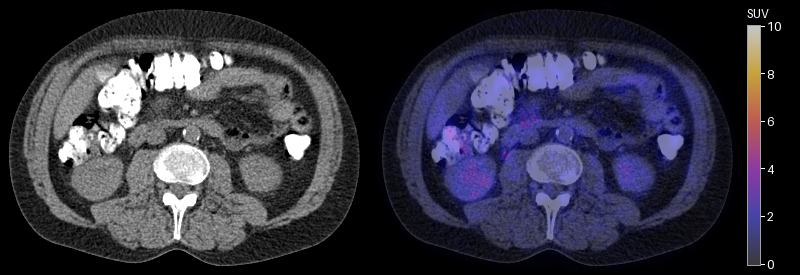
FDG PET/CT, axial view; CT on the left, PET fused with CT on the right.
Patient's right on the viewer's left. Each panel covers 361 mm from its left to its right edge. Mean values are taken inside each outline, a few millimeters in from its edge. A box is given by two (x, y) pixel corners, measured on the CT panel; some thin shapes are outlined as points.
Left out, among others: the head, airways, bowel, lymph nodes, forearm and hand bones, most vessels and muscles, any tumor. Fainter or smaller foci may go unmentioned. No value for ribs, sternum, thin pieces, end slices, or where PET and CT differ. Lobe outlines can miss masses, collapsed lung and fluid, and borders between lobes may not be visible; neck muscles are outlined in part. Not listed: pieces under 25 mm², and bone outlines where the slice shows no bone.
The slice passes through the abdomen.
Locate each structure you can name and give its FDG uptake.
Outlined structures:
Gallbladder: (98, 63)-(111, 78)
Left kidney: (240, 154)-(281, 192); mean SUV 2.0
Right kidney: (72, 159)-(122, 199); mean SUV 2.3
Liver: (54, 66)-(99, 138)
Aorta: (183, 126)-(201, 141)
IVC: (148, 129)-(165, 144)
Left paraspinal muscles: (185, 203)-(242, 247); mean SUV 0.8
Right paraspinal muscles: (112, 203)-(171, 245); mean SUV 0.7
Left psoas muscle: (211, 156)-(231, 192); mean SUV 1.0
Right psoas muscle: (126, 151)-(151, 192); mean SUV 1.3
Vertebra: (154, 145)-(208, 184) and outline (165, 194) (176, 197) (178, 202) (186, 196) (194, 196) (194, 204) (188, 205) (182, 213) (179, 238) (174, 236) (174, 211) (163, 201); mean SUV 0.9